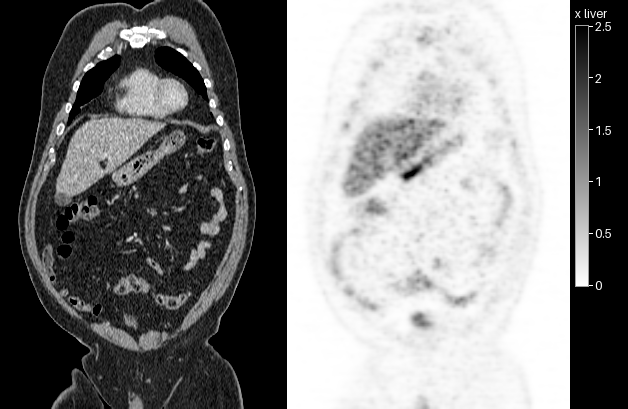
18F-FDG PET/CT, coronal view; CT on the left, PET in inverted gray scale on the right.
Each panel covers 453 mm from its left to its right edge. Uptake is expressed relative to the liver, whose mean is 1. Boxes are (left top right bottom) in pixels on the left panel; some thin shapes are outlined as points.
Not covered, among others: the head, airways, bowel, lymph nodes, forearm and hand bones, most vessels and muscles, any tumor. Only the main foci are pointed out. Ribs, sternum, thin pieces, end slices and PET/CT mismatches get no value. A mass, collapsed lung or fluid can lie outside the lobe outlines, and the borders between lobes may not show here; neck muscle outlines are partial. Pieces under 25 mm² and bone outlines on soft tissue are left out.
The plane lies in the front part of the trunk.
Gallbladder, (55 193 70 205), mean uptake 0.3 times the liver's. The liver is at (56 118 164 196), mean uptake on this slice 1.0 times the whole liver's mean. The right middle lobe is at outline 101,79 102,81 106,80 103,81 100,93 81,104 78,107 78,112 68,123 82,81 100,81, mean uptake 0.1 times the liver's. The left upper lobe is at outline 158,49 170,49 183,56 197,71 204,86 206,98 202,97 181,76 177,76 156,63 156,51, mean uptake 0.1 times the liver's. Right upper lobe (83 56 119 80): mean uptake 0.2 times the liver's. Stomach, outline 174,129 180,129 184,135 184,142 178,149 163,155 129,185 124,185 123,187 116,185 112,179 112,174 116,169 119,169 125,163 147,150 155,150, mean uptake 0.9 times the liver's; in or next to it: peak above 2.5 times the liver's mean, the top of the scale. The myocardium is at (151 79 188 113), mean uptake 0.4 times the liver's. Left ventricle, (162 84 183 106), mean uptake 0.5 times the liver's. Right ventricle, (116 68 167 119), mean uptake 0.5 times the liver's. Portal and splenic vein at (100 154 106 158). The sternum is at (129 26 147 48). The right ribs are at (84 64 94 70) and (74 83 78 91) and (66 103 71 112) and (57 124 63 134). Left ribs at (177 49 185 55) and (193 64 199 70) and (204 79 209 87) and (210 99 214 106) and (217 116 222 125) and (224 139 228 149).